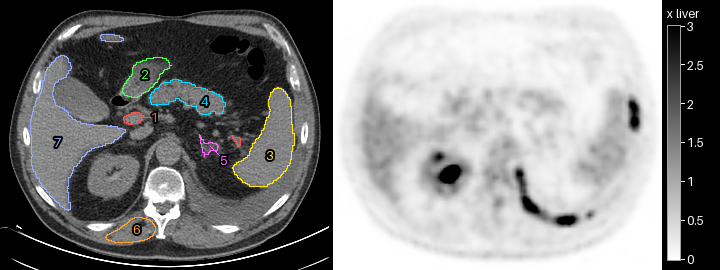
[18F]FDG PET/CT, transverse slice; CT on the left, PET in inverted gray scale on the right.
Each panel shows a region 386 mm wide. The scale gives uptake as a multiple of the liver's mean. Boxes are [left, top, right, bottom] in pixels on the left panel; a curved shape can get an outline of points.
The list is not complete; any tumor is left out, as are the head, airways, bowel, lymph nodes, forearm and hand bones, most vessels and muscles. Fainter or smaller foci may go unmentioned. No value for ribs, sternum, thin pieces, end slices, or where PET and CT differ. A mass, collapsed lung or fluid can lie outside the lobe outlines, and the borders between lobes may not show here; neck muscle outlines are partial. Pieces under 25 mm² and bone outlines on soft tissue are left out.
Abdomen.
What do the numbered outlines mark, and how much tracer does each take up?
1: portal and splenic vein
2: stomach, mean uptake 0.4 times the liver's
3: spleen, mean uptake 0.9 times the liver's
4: pancreas, mean uptake 0.6 times the liver's
5: left adrenal gland
6: right deep back muscles, mean uptake 0.4 times the liver's
7: liver, here 1.0 times the whole liver's mean
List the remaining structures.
Right adrenal gland: [128, 140, 139, 145]
Gallbladder: [53, 78, 107, 120]; mean uptake 0.3 times the liver's
Right kidney: [88, 155, 139, 197]; mean uptake 2.2 times the liver's
Aorta: [155, 138, 181, 164]; mean uptake 0.9 times the liver's
Inferior vena cava: [129, 125, 152, 138]
Left deep back muscles: [167, 219, 216, 245]; mean uptake 0.4 times the liver's
Vertebrae (parts of two levels): [144, 167, 183, 210] and [170, 205, 178, 214] and outline 145,210 161,216 170,213 177,216 170,218 165,223 162,230 163,237 157,237 159,233 158,224 151,216 145,213; mean uptake 1.0 times the liver's
Right ribs: [34, 72, 40, 92] and [23, 128, 28, 144] and [36, 186, 53, 206] and [87, 224, 111, 230]
Left ribs: [291, 79, 299, 87] and [301, 124, 307, 143] and [265, 194, 288, 215] and [215, 226, 238, 232]
On PET there is increased uptake at [101, 153, 110, 161] and [103, 164, 129, 184], in or next to the right kidney (brightest of these: peak over 3 x liver, where the scale ends).
There is increased uptake at [183, 169, 207, 214], [296, 100, 305, 128] and [222, 215, 243, 225] (highest among them: peak over 3 x liver, where the scale ends).